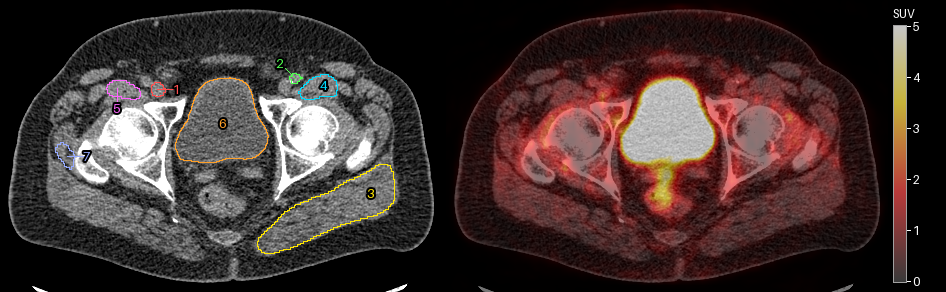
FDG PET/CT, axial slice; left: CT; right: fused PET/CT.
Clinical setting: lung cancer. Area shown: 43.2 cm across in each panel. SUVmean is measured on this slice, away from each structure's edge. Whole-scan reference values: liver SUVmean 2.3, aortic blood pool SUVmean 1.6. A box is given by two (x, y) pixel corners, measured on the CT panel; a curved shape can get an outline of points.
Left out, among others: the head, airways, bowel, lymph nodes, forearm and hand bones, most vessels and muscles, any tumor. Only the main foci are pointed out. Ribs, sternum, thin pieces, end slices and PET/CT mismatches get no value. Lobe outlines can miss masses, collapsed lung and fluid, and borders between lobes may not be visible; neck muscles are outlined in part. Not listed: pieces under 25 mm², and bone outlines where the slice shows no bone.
Pelvis.
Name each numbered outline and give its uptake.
1: right external iliac or femoral vein
2: left external iliac or femoral artery
3: left gluteus maximus, SUVmean 0.6
4: left iliopsoas, SUVmean 0.8
5: right iliopsoas, SUVmean 0.8
6: urinary bladder, peak above SUV 5, the top of the scale
7: right gluteus medius
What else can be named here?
Right external iliac or femoral artery: (141, 76)-(151, 86)
Left external iliac or femoral vein: (278, 79)-(291, 93)
Right gluteus maximus: outline (58, 176) (66, 176) (90, 190) (163, 214) (193, 234) (199, 253) (191, 260) (169, 255) (117, 230) (64, 212) (52, 198) (52, 184); SUVmean 0.6
Left hip bone around the acetabulum: outline (260, 97) (299, 100) (299, 110) (291, 120) (291, 135) (301, 147) (325, 150) (330, 154) (322, 166) (295, 179) (277, 198) (275, 191) (281, 178) (280, 145) (274, 125) (261, 110); SUVmean 1.2
Right hip bone around the acetabulum: outline (181, 99) (185, 99) (185, 106) (182, 115) (171, 125) (163, 159) (165, 178) (171, 188) (171, 198) (167, 198) (156, 186) (127, 172) (118, 162) (123, 156) (143, 153) (149, 146) (154, 128) (151, 120) (141, 112) (144, 104); SUVmean 1.2
Coccyx or lowest sacrum: (215, 231)-(239, 244)
Left femur: (286, 104)-(341, 155) and (347, 134)-(371, 169); SUVmean 0.6
Right femur: (74, 107)-(157, 183); SUVmean 0.7
There is also increased uptake at (216, 170)-(223, 184) (peak SUV 4.5 in this picture).